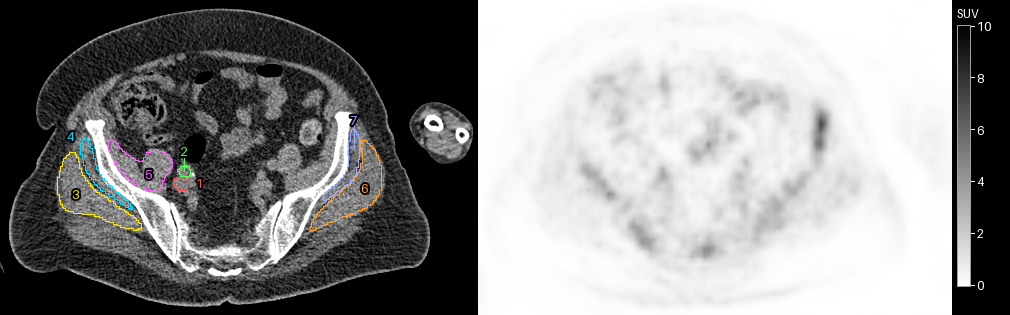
PET/CT with FDG, axial view; left: CT; right: PET, darker meaning more uptake.
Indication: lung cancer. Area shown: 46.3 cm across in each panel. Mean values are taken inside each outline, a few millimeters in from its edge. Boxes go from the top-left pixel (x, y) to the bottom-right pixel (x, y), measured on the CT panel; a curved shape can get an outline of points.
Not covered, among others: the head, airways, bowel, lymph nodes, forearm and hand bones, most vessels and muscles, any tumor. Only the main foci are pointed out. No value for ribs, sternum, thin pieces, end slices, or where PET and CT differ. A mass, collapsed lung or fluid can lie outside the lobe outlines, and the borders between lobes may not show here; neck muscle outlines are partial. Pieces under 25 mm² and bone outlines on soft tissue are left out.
Pelvis.
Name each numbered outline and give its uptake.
1: right iliac vein
2: right iliac artery
3: right gluteus medius, SUVmean 0.8
4: right gluteus minimus, SUVmean 0.9
5: right iliopsoas, SUVmean 0.8
6: left gluteus medius, SUVmean 1.2
7: left gluteus minimus, SUVmean 0.9
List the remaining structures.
Left iliac artery: (266, 160) to (275, 170)
Left iliac vein: (256, 178) to (272, 193)
Left gluteus maximus: outline (351, 222) (358, 225) (358, 230) (347, 241) (323, 251) (304, 267) (282, 270) (283, 263) (306, 248) (316, 235); SUVmean 0.4
Right gluteus maximus: outline (77, 217) (88, 218) (130, 235) (167, 258) (179, 269) (181, 276) (170, 279) (122, 254) (79, 241) (65, 228) (68, 218); SUVmean 0.5
Left iliopsoas: (276, 123) to (336, 190); SUVmean 0.7
Left ilium: outline (337, 112) (349, 112) (353, 117) (347, 131) (346, 170) (315, 201) (296, 241) (276, 261) (274, 226) (282, 210) (280, 203) (286, 195) (315, 185) (330, 170) (339, 140); SUVmean 2.3 outside the focus
Right ilium: outline (88, 120) (104, 121) (102, 137) (116, 168) (134, 185) (169, 203) (176, 231) (172, 254) (166, 254) (157, 244) (136, 206) (100, 173) (93, 135) (85, 125); SUVmean 2.2
Sacrum: outline (274, 205) (279, 205) (272, 228) (275, 261) (271, 259) (258, 270) (242, 261) (239, 273) (223, 276) (208, 271) (211, 263) (205, 257) (199, 258) (198, 268) (192, 271) (186, 270) (176, 259) (177, 225) (173, 206) (187, 226) (185, 241) (191, 248) (210, 251) (232, 246) (240, 251) (250, 251) (260, 239) (256, 226); SUVmean 1.2 outside the focus
Focal uptake in the left ilium, at (337, 113) to (348, 149): peak SUV 7.0 in this picture. Focal uptake in the sacrum, at (226, 247) to (233, 252): peak SUV 4.3 in this picture.